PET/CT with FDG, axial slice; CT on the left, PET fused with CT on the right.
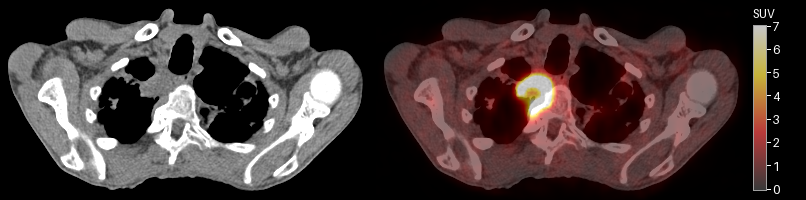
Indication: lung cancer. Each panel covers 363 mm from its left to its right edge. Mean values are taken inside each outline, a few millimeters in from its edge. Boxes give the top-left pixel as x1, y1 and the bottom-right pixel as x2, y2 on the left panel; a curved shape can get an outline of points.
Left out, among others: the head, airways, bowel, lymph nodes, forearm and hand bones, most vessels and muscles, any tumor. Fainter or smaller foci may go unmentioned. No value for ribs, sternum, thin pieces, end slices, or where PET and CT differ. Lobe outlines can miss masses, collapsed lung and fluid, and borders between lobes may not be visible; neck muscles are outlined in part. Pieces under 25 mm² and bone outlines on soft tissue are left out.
Level of the thoracic inlet.
Structures:
Lower lobe of the left lung: x1=211 y1=122 x2=250 y2=141
Upper lobe of the left lung: x1=204 y1=59 x2=267 y2=128 and x1=237 y1=87 x2=249 y2=96; mean SUV 0.6
Upper lobe of the right lung: x1=99 y1=79 x2=146 y2=141 and x1=128 y1=59 x2=152 y2=78; mean SUV 0.7
Left lobe of the thyroid: x1=186 y1=26 x2=206 y2=47
Right lobe of the thyroid: x1=164 y1=26 x2=185 y2=46
Left paraspinal muscles: x1=179 y1=145 x2=205 y2=166; mean SUV 0.8
Right paraspinal muscles: x1=140 y1=145 x2=168 y2=167; mean SUV 0.7
Left clavicle: x1=218 y1=28 x2=241 y2=46
Right clavicle: x1=134 y1=23 x2=157 y2=41; mean SUV 0.7
Left humerus: x1=306 y1=69 x2=341 y2=106; mean SUV 0.5
Left scapula: outline 305,93 316,102 327,105 329,112 313,120 313,134 295,153 296,166 286,174 274,174 292,156 290,149 297,144 295,140 285,140 258,158 251,167 248,182 246,168 290,127 290,118 301,106; mean SUV 0.8
Right scapula: outline 54,78 62,82 69,120 90,136 104,160 102,178 90,161 93,155 83,140 76,140 76,151 88,166 75,169 62,160 62,156 70,151 69,137 58,123 54,109 38,97 43,85 and x1=96 y1=138 x2=108 y2=149; mean SUV 1.0
Vertebrae (parts of three levels): x1=177 y1=85 x2=193 y2=92 and x1=160 y1=91 x2=196 y2=120 and outline 166,119 170,121 170,136 174,141 179,140 188,124 207,146 202,149 196,143 185,144 179,148 173,163 169,163 171,151 156,141 165,129; mean SUV 1.5
Right ribs: x1=113 y1=59 x2=127 y2=70 and x1=91 y1=87 x2=101 y2=100 and x1=86 y1=110 x2=96 y2=123 and x1=147 y1=117 x2=161 y2=132 and x1=99 y1=137 x2=116 y2=149
Left ribs: x1=249 y1=64 x2=264 y2=76 and x1=268 y1=94 x2=276 y2=107 and x1=193 y1=118 x2=215 y2=143 and x1=263 y1=119 x2=273 y2=132 and x1=217 y1=142 x2=253 y2=152
Focal uptake in the chest, right of the midline, next to the upper lobe of the right lung and the spine, at x1=138 y1=72 x2=179 y2=119: peak above the display maximum of SUV 7.